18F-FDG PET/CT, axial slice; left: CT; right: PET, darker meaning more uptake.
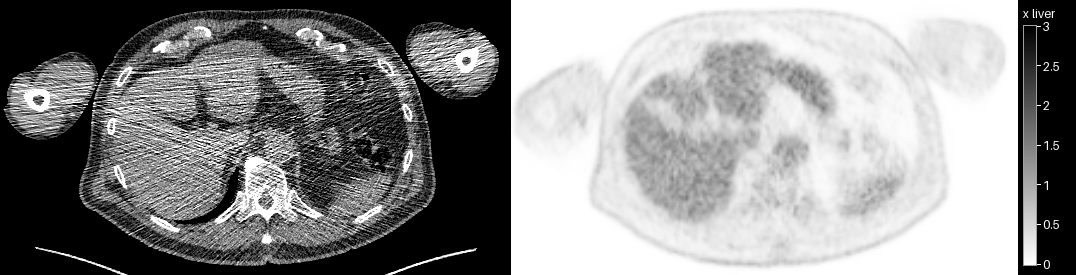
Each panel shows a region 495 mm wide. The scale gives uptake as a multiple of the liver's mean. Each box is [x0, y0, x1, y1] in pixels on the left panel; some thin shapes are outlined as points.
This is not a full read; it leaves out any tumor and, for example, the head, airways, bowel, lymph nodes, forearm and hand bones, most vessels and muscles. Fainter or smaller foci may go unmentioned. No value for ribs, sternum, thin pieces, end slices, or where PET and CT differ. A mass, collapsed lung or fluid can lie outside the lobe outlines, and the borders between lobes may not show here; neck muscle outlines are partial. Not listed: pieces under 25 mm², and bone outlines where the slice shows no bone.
Lower chest and upper abdomen.
Structures:
Liver: [115, 42, 278, 218]; mean uptake on this slice 1.0 times the whole liver's mean
Right lower lobe: outline 236,169 234,193 225,210 208,221 194,224 178,222 195,219 211,211 226,193 227,183
Pancreas: [330, 142, 340, 155]
Spleen: [325, 171, 389, 215]; mean uptake 0.8 times the liver's
Stomach: [264, 62, 324, 132]; mean uptake 1.1 times the liver's
Aorta: [262, 134, 294, 162]; mean uptake 1.0 times the liver's
Inferior vena cava: [222, 142, 240, 152]
Portal and splenic vein: [206, 122, 215, 130] and [321, 145, 331, 153]
Left deep back muscles: [272, 218, 336, 243]; mean uptake 0.3 times the liver's
Right deep back muscles: [198, 218, 262, 245]; mean uptake 0.3 times the liver's
Left humerus: [454, 47, 478, 72]; mean uptake 0.2 times the liver's
Right humerus: [24, 89, 49, 111]; mean uptake 0.3 times the liver's
Vertebrae (parts of two levels): [237, 160, 295, 220] and [263, 235, 268, 242]; mean uptake 0.5 times the liver's
Right ribs: [117, 68, 131, 85] and [108, 118, 114, 134] and [114, 165, 126, 186] and [214, 193, 244, 223] and [151, 216, 177, 230]
Left ribs: [378, 60, 392, 74] and [403, 104, 411, 119] and [403, 150, 411, 172] and outline 291,191 306,206 322,216 313,217 293,208 288,202 and [356, 205, 380, 222]